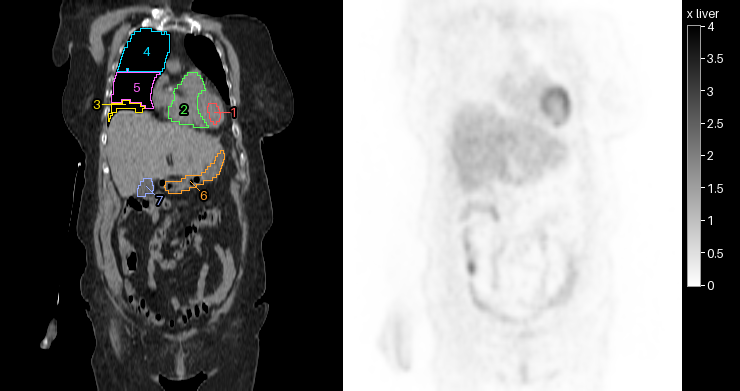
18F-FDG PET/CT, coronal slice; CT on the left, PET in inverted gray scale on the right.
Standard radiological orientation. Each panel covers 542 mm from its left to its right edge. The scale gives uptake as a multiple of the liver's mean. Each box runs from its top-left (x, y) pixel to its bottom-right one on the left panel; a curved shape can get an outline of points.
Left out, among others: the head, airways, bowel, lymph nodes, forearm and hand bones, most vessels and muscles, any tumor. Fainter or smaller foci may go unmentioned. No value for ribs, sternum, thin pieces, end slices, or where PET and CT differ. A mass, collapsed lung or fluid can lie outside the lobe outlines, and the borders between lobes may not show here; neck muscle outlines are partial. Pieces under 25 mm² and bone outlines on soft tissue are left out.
The plane lies in the front part of the trunk.
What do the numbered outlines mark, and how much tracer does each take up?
1: left ventricle
2: right ventricle, mean uptake 0.7 times the liver's
3: right lower lobe
4: right upper lobe, mean uptake 0.2 times the liver's
5: right middle lobe, mean uptake 0.2 times the liver's
6: stomach, mean uptake 0.5 times the liver's
7: gallbladder, mean uptake 0.6 times the liver's
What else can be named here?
Liver: (107, 109) to (221, 196); mean uptake on this slice 0.9 times the whole liver's mean
Left upper lobe: (185, 34) to (229, 102); mean uptake 0.2 times the liver's
Myocardium: (198, 91) to (224, 127)
Right atrium: (151, 75) to (173, 112); mean uptake 0.6 times the liver's
Aorta: (166, 59) to (180, 74)
Right clavicle: (152, 9) to (162, 21)
Sternum: (158, 19) to (194, 30)
Right ribs: (130, 28) to (134, 33) and (120, 47) to (123, 52) and (113, 63) to (116, 68) and (109, 75) to (112, 80) and (106, 88) to (110, 96) and (105, 106) to (109, 115) and (102, 135) to (105, 143) and (103, 163) to (107, 171)
Left ribs: (217, 50) to (220, 55) and (223, 63) to (227, 71) and (227, 81) to (231, 87) and (230, 97) to (235, 105) and (232, 125) to (238, 134)